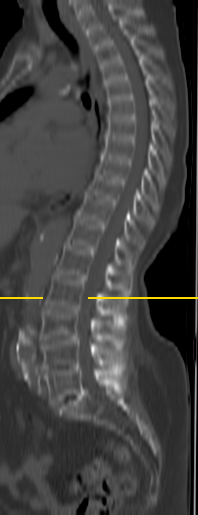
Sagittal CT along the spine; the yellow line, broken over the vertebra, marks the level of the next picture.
The slice is at L2.
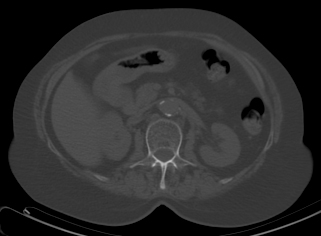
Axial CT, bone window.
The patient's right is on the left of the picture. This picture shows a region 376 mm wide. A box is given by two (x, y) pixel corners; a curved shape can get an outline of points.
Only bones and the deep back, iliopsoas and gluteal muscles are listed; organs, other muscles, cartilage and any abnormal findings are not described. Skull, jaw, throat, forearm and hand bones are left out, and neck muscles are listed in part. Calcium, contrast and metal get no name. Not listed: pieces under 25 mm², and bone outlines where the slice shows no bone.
[{"structure": "L2 vertebra", "location": "outline (160, 119) (172, 121) (179, 127) (181, 142) (178, 155) (194, 165) (186, 164) (177, 168) (169, 162) (163, 176) (163, 188) (160, 187) (162, 170) (158, 163) (153, 166) (131, 166) (147, 157) (147, 128)"}, {"structure": "left 11th rib", "location": "(264, 146)-(270, 151)"}, {"structure": "left 12th rib", "location": "(220, 179)-(231, 183)"}, {"structure": "right 12th rib", "location": "(95, 175)-(106, 180)"}, {"structure": "left deep back muscles", "location": "(169, 169)-(213, 199)"}, {"structure": "right deep back muscles", "location": "(111, 170)-(158, 197)"}, {"structure": "left psoas", "location": "(184, 133)-(192, 157)"}, {"structure": "right psoas", "location": "(135, 133)-(142, 156)"}]